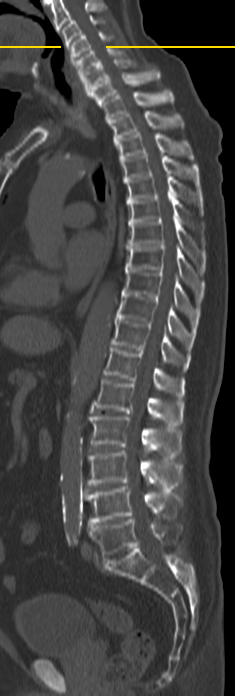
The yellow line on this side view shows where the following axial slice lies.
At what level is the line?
The slice is at C4.
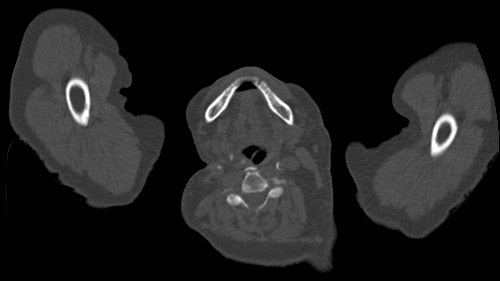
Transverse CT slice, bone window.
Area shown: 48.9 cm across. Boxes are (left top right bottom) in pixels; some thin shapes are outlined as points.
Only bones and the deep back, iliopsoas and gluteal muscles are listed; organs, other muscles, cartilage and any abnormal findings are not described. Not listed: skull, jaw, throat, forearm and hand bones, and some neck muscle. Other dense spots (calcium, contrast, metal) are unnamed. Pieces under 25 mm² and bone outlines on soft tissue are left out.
| Structure | Location |
|---|---|
| C4 | (242 169 285 192) and (269 187 282 196) |
| part of C5 | (226 194 247 206) and (259 197 267 209) |
| left humerus | (430 111 457 157) |
| right humerus | (65 74 90 125) |